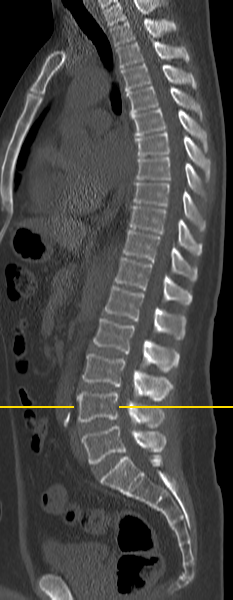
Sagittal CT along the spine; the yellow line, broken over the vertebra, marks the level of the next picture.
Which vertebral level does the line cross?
Level: L4.
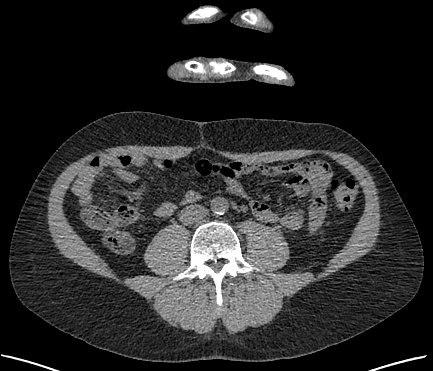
Transverse CT slice, soft-tissue window.
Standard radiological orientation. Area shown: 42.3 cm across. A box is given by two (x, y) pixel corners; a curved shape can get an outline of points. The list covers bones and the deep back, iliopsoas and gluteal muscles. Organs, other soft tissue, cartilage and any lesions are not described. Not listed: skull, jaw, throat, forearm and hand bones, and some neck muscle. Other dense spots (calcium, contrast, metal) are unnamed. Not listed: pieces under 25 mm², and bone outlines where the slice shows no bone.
[{"structure": "L4 vertebra", "location": "outline (207, 223) (228, 225) (237, 237) (243, 260) (258, 269) (238, 271) (235, 276) (229, 271) (222, 274) (220, 304) (215, 278) (211, 274) (175, 279) (190, 267) (193, 235) (199, 226)"}, {"structure": "left deep back muscles", "location": "(226, 275)-(280, 328)"}, {"structure": "right deep back muscles", "location": "(155, 283)-(214, 330)"}, {"structure": "left psoas", "location": "(241, 221)-(286, 268)"}, {"structure": "right psoas", "location": "(147, 225)-(189, 271)"}]